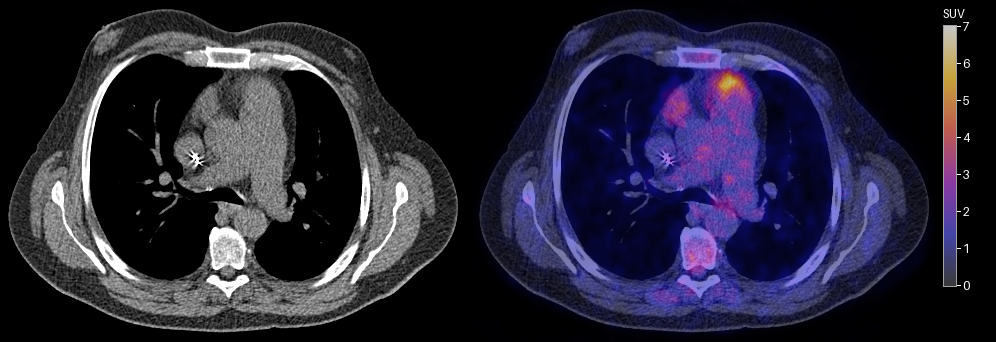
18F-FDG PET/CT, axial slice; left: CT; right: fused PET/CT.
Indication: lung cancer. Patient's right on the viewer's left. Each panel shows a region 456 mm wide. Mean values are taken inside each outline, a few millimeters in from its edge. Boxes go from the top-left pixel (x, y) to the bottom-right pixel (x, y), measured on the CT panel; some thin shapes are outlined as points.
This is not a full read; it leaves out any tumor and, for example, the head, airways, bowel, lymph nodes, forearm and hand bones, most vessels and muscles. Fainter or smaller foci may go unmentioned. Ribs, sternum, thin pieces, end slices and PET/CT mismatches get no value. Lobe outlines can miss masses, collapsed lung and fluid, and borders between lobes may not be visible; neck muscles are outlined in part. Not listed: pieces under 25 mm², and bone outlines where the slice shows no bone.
Chest.
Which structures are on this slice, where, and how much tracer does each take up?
| Structure | Location | Uptake |
|---|---|---|
| left lower lobe | (254, 231) to (329, 279) | SUVmean 0.7 |
| right lower lobe | outline (211, 205) (215, 206) (215, 224) (207, 234) (200, 264) (189, 273) (170, 279) (156, 278) (142, 271) (175, 257) (191, 235) (207, 221) | SUVmean 0.5 |
| left upper lobe | (268, 71) to (361, 264) | SUVmean 0.6 |
| right upper lobe | (90, 55) to (221, 271) | SUVmean 0.6 |
| aorta | (204, 118) to (240, 153) and (234, 208) to (267, 239) | SUVmean 1.6 |
| pulmonary artery | (201, 77) to (284, 216) | SUVmean 2.1 |
| left deep back muscles | (234, 285) to (273, 305) | SUVmean 1.6 |
| right deep back muscles | (181, 285) to (223, 307) | SUVmean 1.8 |
| left scapula | outline (398, 183) (405, 187) (407, 198) (396, 210) (394, 227) (384, 244) (352, 281) (356, 270) (370, 252) (383, 242) (391, 229) | - |
| right scapula | outline (57, 182) (62, 187) (64, 218) (67, 225) (74, 237) (93, 253) (103, 271) (67, 230) (61, 208) (52, 198) (52, 189) | - |
| sternum | (204, 47) to (251, 68) | - |
| vertebra | (210, 228) to (246, 268) and outline (211, 275) (224, 282) (241, 280) (244, 275) (247, 281) (237, 285) (227, 294) (218, 285) (207, 281) | SUVmean 2.5 |
| right ribs | outline (128, 60) (112, 78) (96, 111) (90, 138) (87, 204) (82, 181) (82, 155) (88, 118) (100, 86) (117, 66) and outline (96, 239) (101, 240) (116, 258) (124, 263) (127, 273) (136, 279) (128, 278) (117, 271) (100, 251) | - |
| left ribs | (288, 57) to (330, 84) and (361, 171) to (369, 225) and outline (353, 246) (355, 250) (343, 270) (326, 282) (314, 285) (323, 279) (328, 268) | - |